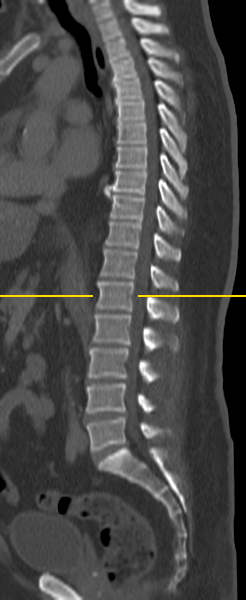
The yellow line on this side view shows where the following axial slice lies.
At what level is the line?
The line crosses the L1 vertebral body.
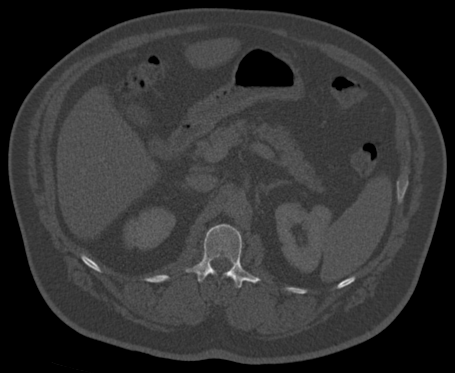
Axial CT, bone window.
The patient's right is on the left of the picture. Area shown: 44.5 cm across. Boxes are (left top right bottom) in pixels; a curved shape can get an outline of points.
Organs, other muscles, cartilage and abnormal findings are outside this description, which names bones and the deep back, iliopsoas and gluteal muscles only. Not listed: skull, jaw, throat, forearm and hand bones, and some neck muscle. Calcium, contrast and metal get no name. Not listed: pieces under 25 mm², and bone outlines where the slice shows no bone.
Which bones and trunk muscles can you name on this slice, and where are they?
| Structure | Location |
|---|---|
| L1 vertebra | outline 223,223 239,232 239,265 258,281 243,279 237,287 235,279 222,276 234,265 227,256 214,256 208,264 216,275 208,273 201,281 195,271 185,270 202,261 206,232 |
| left 10th rib | (397 180 407 199) |
| left 11th rib | (337 276 355 287) |
| left 12th rib | (288 288 307 293) |
| right 11th rib | (80 254 99 270) |
| right 12th rib | (143 276 167 281) |
| left deep back muscles | (225 283 308 332) |
| right deep back muscles | (128 277 213 322) |
| left psoas | (246 236 259 259) |
| right psoas | (183 231 196 258) |